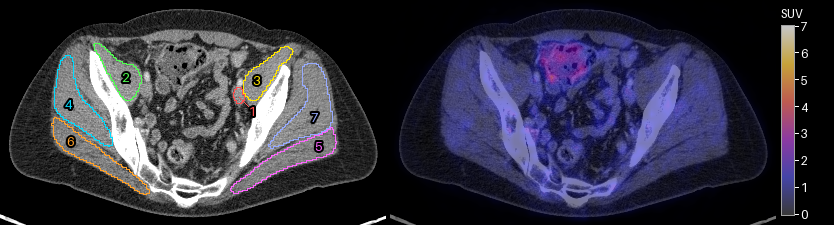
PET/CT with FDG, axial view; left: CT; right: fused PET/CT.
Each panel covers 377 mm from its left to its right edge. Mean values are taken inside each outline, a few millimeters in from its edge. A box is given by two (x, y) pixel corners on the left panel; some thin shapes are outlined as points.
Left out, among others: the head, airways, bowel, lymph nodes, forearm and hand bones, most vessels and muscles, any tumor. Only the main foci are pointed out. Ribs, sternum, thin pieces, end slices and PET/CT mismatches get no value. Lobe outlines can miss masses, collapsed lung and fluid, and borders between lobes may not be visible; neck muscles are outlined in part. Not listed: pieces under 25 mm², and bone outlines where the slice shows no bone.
Pelvis.
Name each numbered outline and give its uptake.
1: left external iliac vein
2: right iliopsoas muscle, mean SUV 0.8
3: left iliopsoas muscle, mean SUV 0.8
4: right gluteus medius, mean SUV 0.7
5: left gluteus maximus, mean SUV 0.7
6: right gluteus maximus, mean SUV 0.8
7: left gluteus medius, mean SUV 0.9
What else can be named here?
Left external iliac artery: (237, 77)-(242, 86)
Right external iliac artery: (143, 71)-(149, 80)
Right iliac vein: (140, 81)-(152, 97)
Left gluteus minimus: (277, 64)-(303, 123); mean SUV 1.1
Right gluteus minimus: outline (77, 51) (84, 54) (90, 83) (104, 103) (105, 114) (97, 110) (80, 88) (76, 76); mean SUV 0.9
Left iliac bone: outline (284, 64) (289, 69) (289, 77) (283, 110) (250, 159) (240, 165) (254, 109); mean SUV 1.2
Right iliac bone: outline (91, 51) (98, 55) (105, 74) (129, 109) (138, 151) (135, 170) (114, 145) (110, 111) (91, 82); mean SUV 1.1
Sacrum: outline (137, 132) (147, 160) (159, 172) (159, 180) (163, 183) (170, 184) (173, 177) (207, 186) (226, 178) (226, 185) (216, 196) (200, 196) (190, 205) (182, 205) (164, 191) (151, 190) (150, 184) (137, 174) (140, 160); mean SUV 1.1